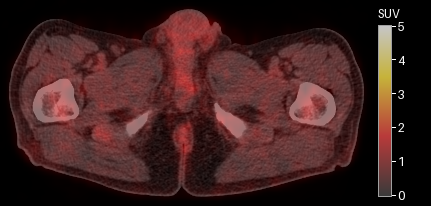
FDG PET/CT, axial view; fused image.
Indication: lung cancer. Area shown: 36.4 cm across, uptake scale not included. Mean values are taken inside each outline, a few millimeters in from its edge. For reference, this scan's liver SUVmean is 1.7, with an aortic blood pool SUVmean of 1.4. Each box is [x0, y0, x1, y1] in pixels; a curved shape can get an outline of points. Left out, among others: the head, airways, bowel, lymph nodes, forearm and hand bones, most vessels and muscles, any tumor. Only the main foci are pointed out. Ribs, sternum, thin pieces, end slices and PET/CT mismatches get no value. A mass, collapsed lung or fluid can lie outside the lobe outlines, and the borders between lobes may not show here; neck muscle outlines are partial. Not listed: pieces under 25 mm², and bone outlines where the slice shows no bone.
The slice passes through the pelvis.
Anatomy and uptake:
- Left gluteus maximus: [217, 133, 329, 181]; SUVmean 0.6
- Right gluteus maximus: [37, 128, 146, 178]; SUVmean 0.6
- Left inferior pubic (ischiopubic) ramus and ischium: [214, 103, 246, 136]; SUVmean 0.9
- Right inferior pubic (ischiopubic) ramus and ischium: [127, 111, 150, 135]
- Left femur: [290, 82, 335, 125]; SUVmean 0.9
- Right femur: [32, 79, 78, 122]; SUVmean 0.9